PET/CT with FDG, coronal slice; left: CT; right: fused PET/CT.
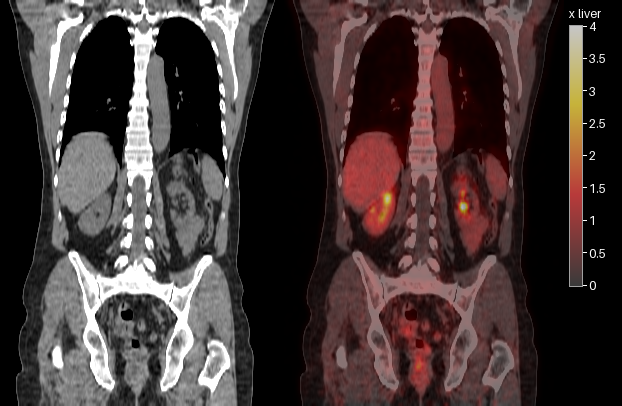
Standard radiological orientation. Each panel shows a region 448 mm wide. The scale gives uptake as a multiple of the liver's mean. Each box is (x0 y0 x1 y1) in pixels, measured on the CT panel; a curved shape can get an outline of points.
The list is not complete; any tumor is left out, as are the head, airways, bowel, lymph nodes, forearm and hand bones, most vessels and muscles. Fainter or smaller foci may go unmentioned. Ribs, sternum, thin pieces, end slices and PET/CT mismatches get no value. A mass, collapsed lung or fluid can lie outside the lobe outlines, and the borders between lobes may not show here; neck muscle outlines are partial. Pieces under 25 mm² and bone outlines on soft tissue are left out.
The plane lies in the back part of the trunk.
| Structure | Location | Uptake |
|---|---|---|
| left kidney | outline 171,181 181,181 187,187 187,190 193,194 195,206 193,214 189,211 188,200 184,193 175,193 174,196 170,196 167,193 166,187 and (171 215 181 227) | mean uptake 1.0 times the liver's |
| right kidney | (78 194 110 236) | mean uptake 1.6 times the liver's |
| liver | (59 131 116 211) | here 1.1 times the whole liver's mean |
| left lower lobe | (155 41 224 171) | mean uptake 0.2 times the liver's |
| right lower lobe | (61 56 133 165) | mean uptake 0.3 times the liver's |
| left upper lobe | (158 19 213 58) | mean uptake 0.2 times the liver's |
| right upper lobe | (75 16 132 68) | mean uptake 0.2 times the liver's |
| spleen | (202 156 223 199) | mean uptake 0.7 times the liver's |
| aorta | (147 56 170 152) | mean uptake 0.7 times the liver's |
| left deep back muscles | (147 0 165 15) | mean uptake 0.4 times the liver's |
| right deep back muscles | (122 0 139 15) | mean uptake 0.3 times the liver's |
| right gluteus maximus | (43 312 55 346) and (59 387 74 405) | - |
| left gluteus medius | (197 262 230 339) | mean uptake 0.3 times the liver's |
| right gluteus medius | (45 256 77 324) | mean uptake 0.3 times the liver's |
| left gluteus minimus | (194 322 204 333) | - |
| left psoas | (154 181 167 249) | - |
| left iliacus | (177 269 193 283) | - |
| right psoas | (111 175 124 224) | - |
| right iliacus | (84 259 91 271) | - |
| left hip bone | outline 204,256 211,256 211,261 206,265 198,283 195,284 190,297 186,319 187,327 190,328 193,337 193,343 183,356 182,368 173,386 169,386 168,389 161,389 161,381 166,371 166,350 177,324 176,312 169,305 172,299 172,290 173,287 178,287 179,290 181,287 187,287 194,280 197,265 | mean uptake 0.3 times the liver's |
| right hip bone | outline 68,253 77,253 85,271 92,275 93,278 96,278 99,305 94,312 94,321 107,353 107,371 113,381 112,389 106,389 105,386 101,386 90,368 91,356 83,339 87,324 84,297 81,284 | mean uptake 0.4 times the liver's |
| sacrum | (97 275 171 302) | mean uptake 0.6 times the liver's |
| left clavicle | (200 0 212 5) | - |
| right clavicle | (65 0 82 5) | - |
| left femur | (199 340 229 393) | mean uptake 0.1 times the liver's |
| right femur | (53 347 62 368) | - |
| left humerus | (225 0 247 18) | mean uptake 0.1 times the liver's |
| left scapula | outline 219,0 224,0 224,8 228,15 232,16 233,19 237,19 231,47 236,78 236,96 234,75 224,31 214,21 202,21 203,6 217,6 | mean uptake 0.3 times the liver's |
| right scapula | outline 50,0 64,0 66,15 71,16 72,19 79,16 80,12 82,16 78,24 75,24 74,27 68,27 62,34 50,90 51,47 56,40 56,22 52,15 | mean uptake 0.4 times the liver's |
| vertebrae (parts of 17 levels) | (139 0 143 5) and (141 6 148 15) and (124 9 140 21) and (147 12 165 21) and (133 28 152 46) and (134 44 151 58) and (134 59 147 74) and (135 75 145 86) and (132 87 147 102) and (129 103 147 118) and (127 116 147 130) and (125 134 151 149) and (125 153 152 168) and (128 172 151 190) and (127 194 131 205) and (147 194 150 205) and (122 215 132 227) and (145 215 151 227) and (120 234 130 246) and (145 237 152 249) and (115 256 127 268) and (125 259 146 274) and (144 259 154 271) | mean uptake 0.7 times the liver's |
| right ribs | (108 9 121 15) and (80 25 91 43) and (128 28 133 33) and (70 53 74 68) and (67 75 69 86) and (64 97 67 105) and (61 112 64 124) and (57 131 61 143) and (56 150 59 161) and (54 175 56 186) and (59 212 61 221) | - |
| left ribs | outline 169,12 186,12 187,16 195,16 196,19 201,19 204,30 202,27 199,27 198,24 195,24 194,21 191,21 190,18 184,18 183,15 169,15 and (153 28 157 33) and (212 41 217 55) and (218 62 221 77) and (219 84 224 96) and (220 100 224 115) and (221 122 225 133) and (223 147 226 158) and (225 178 228 186) | - |
On PET there is increased uptake at (175 203 183 211) and (177 191 179 196), in or next to the left kidney (brightest of these: peak above 4 times the liver's mean, the top of the scale). Increased uptake in or close to the right kidney lies at (95 194 107 221); peak uptake 3.8 times the liver's mean.